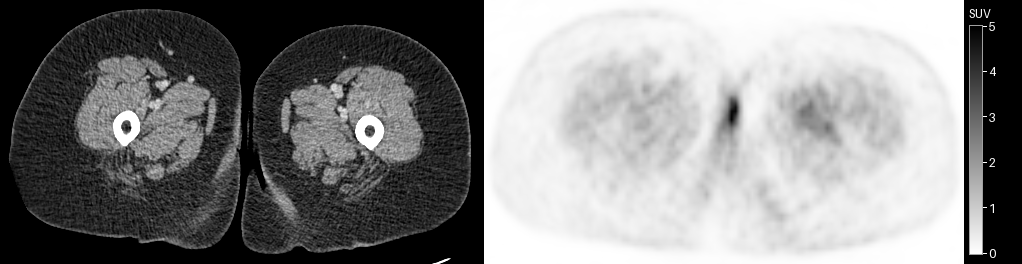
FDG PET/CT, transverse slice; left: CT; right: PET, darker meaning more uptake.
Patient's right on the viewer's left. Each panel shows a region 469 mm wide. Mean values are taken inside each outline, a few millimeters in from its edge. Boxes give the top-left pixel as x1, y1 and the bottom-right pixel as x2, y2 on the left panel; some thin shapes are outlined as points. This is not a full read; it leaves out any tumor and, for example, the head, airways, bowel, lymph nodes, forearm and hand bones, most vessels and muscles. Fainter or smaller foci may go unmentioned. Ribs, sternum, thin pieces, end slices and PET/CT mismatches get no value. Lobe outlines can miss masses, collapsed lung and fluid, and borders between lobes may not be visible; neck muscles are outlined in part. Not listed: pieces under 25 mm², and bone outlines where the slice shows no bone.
Upper thighs.
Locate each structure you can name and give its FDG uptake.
Anatomy and uptake:
Left femur: x1=355 y1=115 x2=383 y2=148; mean SUV 0.8
Right femur: x1=113 y1=110 x2=139 y2=145; mean SUV 0.8